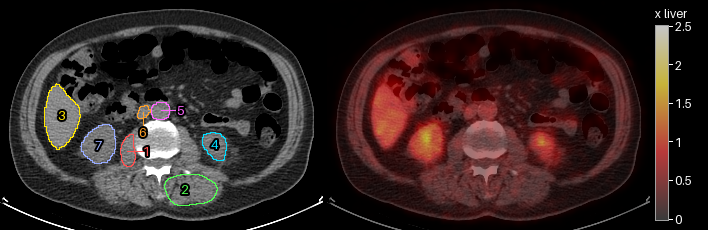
18F-FDG PET/CT, axial slice; left: CT; right: fused PET/CT.
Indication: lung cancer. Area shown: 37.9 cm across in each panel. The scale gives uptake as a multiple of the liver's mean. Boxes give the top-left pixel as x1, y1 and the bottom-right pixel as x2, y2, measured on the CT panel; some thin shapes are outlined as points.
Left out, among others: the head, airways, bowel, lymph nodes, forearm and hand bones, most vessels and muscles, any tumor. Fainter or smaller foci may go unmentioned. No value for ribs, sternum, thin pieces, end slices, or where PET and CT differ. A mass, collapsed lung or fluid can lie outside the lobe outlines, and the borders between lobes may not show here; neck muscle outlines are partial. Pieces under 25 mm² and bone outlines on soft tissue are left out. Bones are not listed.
The slice passes through the abdomen.
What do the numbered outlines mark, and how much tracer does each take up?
1: right psoas, mean uptake 0.3 times the liver's
2: left deep back muscles, mean uptake 0.3 times the liver's
3: liver, mean uptake on this slice 1.0 times the whole liver's mean
4: left kidney, mean uptake 1.2 times the liver's
5: aorta, mean uptake 0.7 times the liver's
6: inferior vena cava
7: right kidney, mean uptake 1.1 times the liver's
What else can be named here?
Right deep back muscles: x1=100 y1=178 x2=156 y2=205; mean uptake 0.3 times the liver's
Left psoas: x1=180 y1=130 x2=197 y2=163; mean uptake 0.3 times the liver's